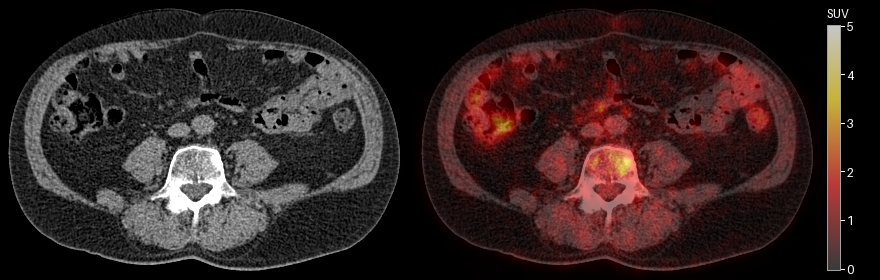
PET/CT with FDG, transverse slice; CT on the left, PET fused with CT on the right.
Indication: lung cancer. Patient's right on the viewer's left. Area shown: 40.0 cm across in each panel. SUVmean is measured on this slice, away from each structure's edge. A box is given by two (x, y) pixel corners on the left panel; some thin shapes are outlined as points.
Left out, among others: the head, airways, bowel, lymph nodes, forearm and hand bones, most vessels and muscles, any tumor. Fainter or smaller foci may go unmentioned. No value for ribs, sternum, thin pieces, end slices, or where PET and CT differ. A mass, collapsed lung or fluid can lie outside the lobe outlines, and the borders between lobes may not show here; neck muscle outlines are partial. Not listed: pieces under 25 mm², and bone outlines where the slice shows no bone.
Abdominal level.
Aorta (192, 115)-(213, 134): SUVmean 1.3. The inferior vena cava is at (168, 122)-(190, 137), SUVmean 1.2. The left deep back muscles are at (201, 198)-(265, 248), SUVmean 0.9. The right deep back muscles are at (124, 204)-(188, 246), SUVmean 0.9. Left psoas, (232, 141)-(271, 183), SUVmean 0.8. Right psoas (129, 138)-(164, 181): SUVmean 1.0. Vertebrae (parts of two levels) (151, 145)-(236, 226) and (175, 204)-(185, 212): SUVmean 2.0.